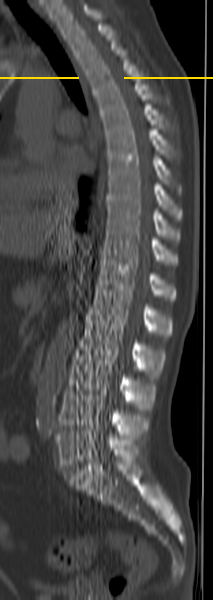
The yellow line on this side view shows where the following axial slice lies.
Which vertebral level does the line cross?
The line crosses the T4 vertebral body.
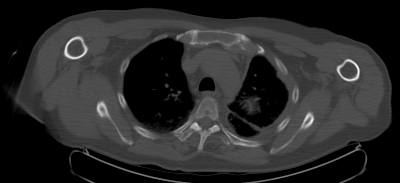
Transverse CT slice, bone window.
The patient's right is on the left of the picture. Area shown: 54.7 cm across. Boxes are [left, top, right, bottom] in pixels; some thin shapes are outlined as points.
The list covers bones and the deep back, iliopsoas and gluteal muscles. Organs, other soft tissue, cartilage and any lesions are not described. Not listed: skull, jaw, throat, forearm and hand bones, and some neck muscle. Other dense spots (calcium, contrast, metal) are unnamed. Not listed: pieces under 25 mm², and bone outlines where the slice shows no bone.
| Structure | Location |
|---|---|
| T4 | [194, 98, 217, 120] and outline 194,127 202,131 209,129 211,130 218,127 219,129 210,133 205,138 201,149 198,151 201,136 199,132 194,129 |
| part of T5 | [179, 123, 199, 140] and [221, 137, 228, 144] and [210, 125, 217, 129] |
| left rib 1 | [258, 48, 263, 54] |
| left rib 2 | [275, 58, 286, 73] |
| left rib 3 | [292, 87, 298, 103] |
| left rib 4 | [277, 118, 289, 131] |
| left rib 5 | outline 221,125 236,137 257,142 259,145 247,146 233,143 222,129 |
| right rib 2 | [154, 35, 166, 41] |
| right rib 3 | [120, 59, 128, 74] |
| right rib 4 | [118, 93, 125, 109] |
| right rib 5 | [134, 126, 155, 138] and [172, 117, 193, 136] |
| sternum | [193, 30, 238, 47] |
| left humerus | [336, 58, 359, 81] |
| right humerus | [64, 35, 88, 59] |
| left scapula | outline 309,111 313,114 310,125 285,146 279,156 279,161 274,162 272,148 285,144 301,125 |
| right scapula | outline 100,100 105,102 108,112 119,131 132,141 130,144 125,142 117,131 98,115 97,104 |
| left paraspinal muscles | [206, 135, 229, 152] |
| right paraspinal muscles | [176, 134, 198, 151] |